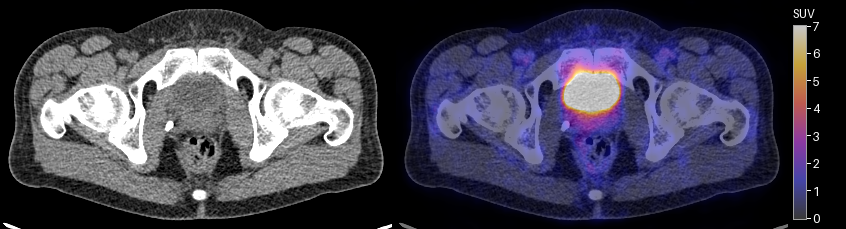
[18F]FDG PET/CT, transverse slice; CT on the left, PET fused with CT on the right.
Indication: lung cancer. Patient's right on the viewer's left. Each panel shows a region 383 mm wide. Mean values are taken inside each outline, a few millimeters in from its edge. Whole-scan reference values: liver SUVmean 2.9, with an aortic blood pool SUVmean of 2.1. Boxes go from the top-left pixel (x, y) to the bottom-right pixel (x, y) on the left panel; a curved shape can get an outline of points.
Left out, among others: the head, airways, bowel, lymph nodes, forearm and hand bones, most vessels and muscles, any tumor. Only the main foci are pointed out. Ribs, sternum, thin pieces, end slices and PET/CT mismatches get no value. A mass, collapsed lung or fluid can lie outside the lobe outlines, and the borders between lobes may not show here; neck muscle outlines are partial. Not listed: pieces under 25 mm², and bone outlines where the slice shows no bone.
Pelvis.
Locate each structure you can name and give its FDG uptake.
Outlined structures:
Bladder: (172, 77) to (221, 109); peak above the display maximum of SUV 7
Right femoral artery: (117, 49) to (127, 59)
Left femoral vein: (260, 50) to (272, 63)
Right femoral vein: (126, 50) to (138, 62)
Left gluteus maximus: (219, 146) to (356, 199); mean SUV 0.6
Right gluteus maximus: (36, 138) to (178, 203); mean SUV 0.5
Left iliopsoas muscle: (282, 54) to (319, 88); mean SUV 0.7
Right iliopsoas muscle: (89, 54) to (116, 77); mean SUV 0.8
Left acetabulum, ischium and pubis: outline (206, 47) (228, 49) (261, 81) (259, 88) (264, 89) (259, 98) (259, 111) (263, 115) (267, 112) (287, 129) (287, 136) (265, 159) (254, 160) (249, 156) (254, 142) (253, 120) (249, 113) (249, 101) (254, 96) (253, 81) (247, 76) (239, 76) (234, 88) (210, 74) (200, 73) (199, 50); mean SUV 1.4
Right acetabulum, ischium and pubis: outline (169, 49) (192, 49) (196, 66) (172, 85) (159, 89) (153, 80) (148, 80) (142, 87) (144, 120) (141, 139) (145, 160) (134, 163) (108, 139) (109, 132) (124, 124) (126, 118) (130, 120) (134, 116) (136, 104) (129, 94) (129, 86) (156, 66); mean SUV 1.5
Coccyx or lowest sacrum: (193, 189) to (205, 199)
Left femur: (264, 81) to (353, 145); mean SUV 0.5
Right femur: (40, 84) to (129, 137); mean SUV 0.5